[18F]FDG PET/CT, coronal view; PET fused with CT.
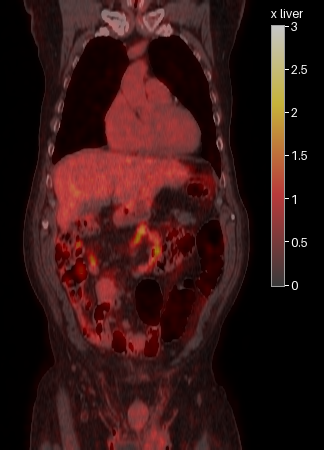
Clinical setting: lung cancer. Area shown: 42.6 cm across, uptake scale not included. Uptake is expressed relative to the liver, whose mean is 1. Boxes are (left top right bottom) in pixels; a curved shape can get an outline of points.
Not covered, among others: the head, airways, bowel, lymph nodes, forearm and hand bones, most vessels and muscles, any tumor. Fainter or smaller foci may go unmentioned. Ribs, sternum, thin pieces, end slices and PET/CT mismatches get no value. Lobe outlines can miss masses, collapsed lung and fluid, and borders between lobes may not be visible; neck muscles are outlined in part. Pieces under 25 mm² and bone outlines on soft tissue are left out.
The plane lies in the front part of the trunk.
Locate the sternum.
At (125 25 128 30) and (141 22 143 27).
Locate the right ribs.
At (95 31 100 36) and (83 41 87 46) and (73 56 78 65) and (64 78 69 86) and (58 103 63 111) and (54 122 59 130) and (48 144 53 155) and (46 175 51 186).
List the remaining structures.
Right middle lobe: (54 94 113 155); mean uptake 0.1 times the liver's
Stomach: outline 168,159 175,159 176,162 181,162 181,165 188,172 189,177 187,180 181,186 177,186 176,190 174,186 162,186 161,190 157,191 150,203 150,215 147,221 141,221 140,224 115,224 113,221 114,212 117,211 119,206 124,206 130,200 136,199 141,190 146,172 150,172 155,166 160,166 161,162 167,162; mean uptake 0.9 times the liver's
Right lower lobe: (53 153 63 161)
Junction of the right ventricular outflow tract and the main pulmonary artery: (145 78 171 111); mean uptake 0.8 times the liver's
Left upper lobe: outline 159,37 179,37 179,40 192,53 195,61 200,66 207,84 211,103 214,143 219,156 218,165 216,165 215,161 210,161 209,158 205,158 202,155 202,125 199,124 199,119 172,90 169,90 168,84 164,80 160,80 158,75 155,74 149,47 152,41 158,41; mean uptake 0.2 times the liver's
Left ventricle: (164 112 196 149); mean uptake 0.7 times the liver's
Left ribs: (167 25 173 36) and (181 37 187 43) and (194 53 199 58) and (204 72 210 80) and (210 94 215 102) and (213 112 219 124) and (216 137 222 149) and (220 175 225 186)
Right atrium: (104 94 140 152); mean uptake 0.8 times the liver's
Right clavicle: (102 9 125 33); mean uptake 0.3 times the liver's
Liver: (53 150 167 227); here 1.0 times the whole liver's mean
Left lower lobe: (213 162 219 174)
Gallbladder: (79 206 99 218); mean uptake 0.6 times the liver's
Aorta: (121 62 147 111); mean uptake 0.8 times the liver's
Right ventricle: (133 119 166 155); mean uptake 0.7 times the liver's
Left clavicle: (143 9 163 30); mean uptake 0.5 times the liver's
Portal and splenic vein: (109 187 111 193)
Myocardium: (150 106 201 155); mean uptake 0.6 times the liver's
Right upper lobe: (66 37 127 99); mean uptake 0.2 times the liver's